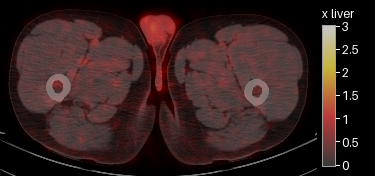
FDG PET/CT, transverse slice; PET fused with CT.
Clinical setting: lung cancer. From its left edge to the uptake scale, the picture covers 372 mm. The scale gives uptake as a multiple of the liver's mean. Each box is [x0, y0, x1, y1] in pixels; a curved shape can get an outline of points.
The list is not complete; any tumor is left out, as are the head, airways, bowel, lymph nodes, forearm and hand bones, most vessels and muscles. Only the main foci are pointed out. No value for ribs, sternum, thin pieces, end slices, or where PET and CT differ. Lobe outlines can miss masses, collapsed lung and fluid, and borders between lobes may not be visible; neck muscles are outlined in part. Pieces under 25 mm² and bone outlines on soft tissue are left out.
Level of the upper thighs, below the pelvic bones.
[{"structure": "left gluteus maximus", "location": "[213, 112, 262, 146]", "uptake": "mean uptake 0.2 times the liver's"}, {"structure": "right gluteus maximus", "location": "[50, 109, 108, 146]", "uptake": "mean uptake 0.2 times the liver's"}, {"structure": "left femur", "location": "[244, 78, 268, 105]", "uptake": "mean uptake 0.3 times the liver's"}, {"structure": "right femur", "location": "[46, 74, 70, 101]", "uptake": "mean uptake 0.3 times the liver's"}]